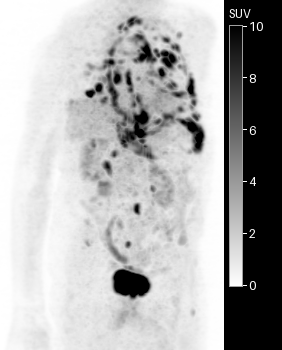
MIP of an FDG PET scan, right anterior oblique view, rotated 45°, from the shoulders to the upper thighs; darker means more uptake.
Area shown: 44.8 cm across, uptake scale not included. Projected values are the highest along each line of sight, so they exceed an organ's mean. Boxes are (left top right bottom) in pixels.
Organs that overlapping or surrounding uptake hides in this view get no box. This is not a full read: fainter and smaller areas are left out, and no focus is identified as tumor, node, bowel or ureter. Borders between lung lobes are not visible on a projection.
Right kidney (77 130 114 186): peak SUV 9.6 in this picture. Left kidney, (145 161 177 210), peak SUV 5.8 in this picture.
Increased uptake in the left lung field, in or next to the left upper lobe covers (117 30 168 80) (peak above SUV 10, the top of the scale). Focal uptake in the chest, left of the midline, at (104 35 124 57): peak above SUV 10, the top of the scale. Increased uptake at the levels from the chest down to the abdomen, left of the midline covers (104 65 206 160) (peak above SUV 10, the top of the scale). There is a focus of increased uptake over the spine (peak above SUV 10, the top of the scale), at (83 88 96 98). There is a focus of increased uptake in the chest, right of the midline (peak above SUV 10, the top of the scale), at (93 82 104 95). An area of increased uptake lies in the chest, left of the midline, covering (159 49 178 77); peak above SUV 10, the top of the scale.
Further increased uptake at (107 242 127 263) and (97 181 110 195) (highest among them: peak SUV 6.0 in this picture) lies outside the named organs, though on this projection it may overlap them. There is also increased uptake at (111 268 152 300) and (100 98 107 104) on this projection (highest among them: peak above SUV 10, the top of the scale).